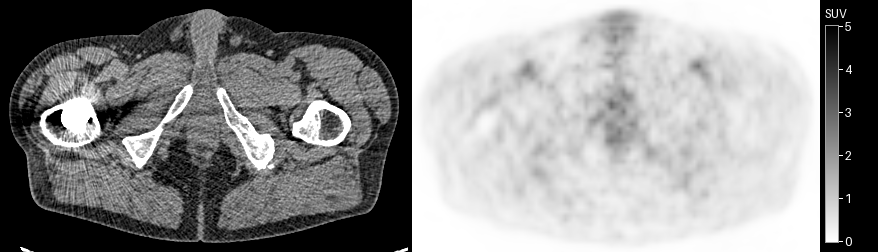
FDG PET/CT, axial slice; CT on the left, PET in inverted gray scale on the right.
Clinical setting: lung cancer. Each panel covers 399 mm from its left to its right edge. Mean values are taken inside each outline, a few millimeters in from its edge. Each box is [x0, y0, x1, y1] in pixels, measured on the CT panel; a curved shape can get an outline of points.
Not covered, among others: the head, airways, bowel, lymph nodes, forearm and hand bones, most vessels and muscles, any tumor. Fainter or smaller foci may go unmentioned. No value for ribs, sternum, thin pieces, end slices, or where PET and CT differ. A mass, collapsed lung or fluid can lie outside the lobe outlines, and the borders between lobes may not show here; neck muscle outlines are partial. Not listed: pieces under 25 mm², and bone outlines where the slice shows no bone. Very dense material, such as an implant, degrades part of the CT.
The slice passes through the pelvis.
On this slice:
- Left gluteus maximus: [223, 159, 356, 227]; SUVmean about 0.6
- Right gluteus maximus: [51, 160, 180, 224]; SUVmean about 0.7
- Left inferior pubic (ischiopubic) ramus and ischium: outline 215,88 227,92 233,107 258,134 271,137 271,167 257,168 249,162 243,146 224,118; SUVmean about 0.9
- Right inferior pubic (ischiopubic) ramus and ischium: outline 188,85 191,85 191,95 187,104 162,126 151,155 138,167 123,139 157,128 174,104 175,97; SUVmean about 1.0
- Left femur: [293, 100, 351, 146]; SUVmean about 0.6
- Right femur: [40, 97, 100, 148]; SUVmean about 0.6